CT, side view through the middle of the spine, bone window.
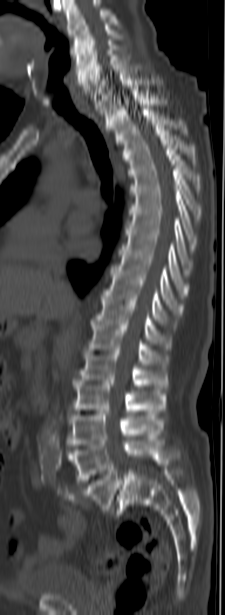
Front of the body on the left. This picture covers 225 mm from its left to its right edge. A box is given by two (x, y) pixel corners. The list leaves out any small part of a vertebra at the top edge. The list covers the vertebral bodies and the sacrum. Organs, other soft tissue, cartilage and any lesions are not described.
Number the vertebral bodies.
C2: (62, 0)-(85, 34) (only partly shown). C3: (74, 30)-(90, 46). C4 at (75, 45)-(95, 61). C5 at (77, 60)-(94, 74). C6 at (82, 70)-(99, 86). C7: (91, 84)-(109, 101). The T1 vertebra is at (101, 98)-(123, 121). T2: (114, 118)-(131, 136). The T3 vertebra is at (124, 134)-(142, 151). T4 at (130, 150)-(153, 169). T5 at (134, 170)-(158, 189). The T6 vertebra is at (135, 190)-(160, 209). T7 at (129, 210)-(160, 234). T8: (124, 235)-(156, 254). T9 at (116, 255)-(150, 279). The T10 vertebra is at (105, 280)-(141, 299). The T11 vertebra is at (98, 300)-(133, 324). T12: (90, 325)-(123, 349). L1: (83, 355)-(115, 379). L2 at (75, 385)-(109, 409). The L3 vertebra is at (71, 415)-(106, 444). L4 at (74, 445)-(111, 479). The L5 vertebra is at (88, 473)-(120, 506). Sacrum and coccyx at (117, 470)-(198, 599).